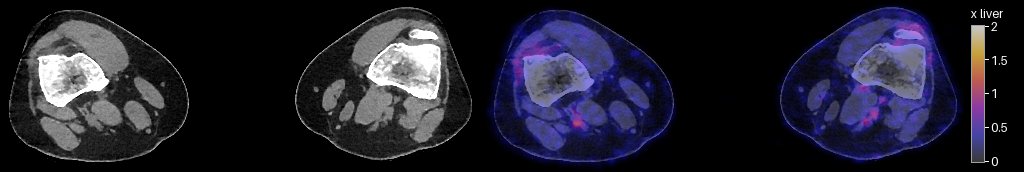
[18F]FDG PET/CT, axial slice; CT on the left, PET fused with CT on the right.
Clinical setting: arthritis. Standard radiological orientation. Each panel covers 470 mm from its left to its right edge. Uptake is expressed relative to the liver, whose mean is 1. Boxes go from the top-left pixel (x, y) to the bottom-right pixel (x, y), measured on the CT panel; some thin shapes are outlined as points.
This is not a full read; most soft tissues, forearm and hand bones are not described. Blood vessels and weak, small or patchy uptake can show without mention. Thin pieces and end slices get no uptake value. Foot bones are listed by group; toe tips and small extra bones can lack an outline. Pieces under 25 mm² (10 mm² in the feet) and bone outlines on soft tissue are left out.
Level of the knees.
[{"structure": "left femur", "location": "(366, 41) to (440, 98)", "uptake": "mean uptake 0.1 times the liver's"}, {"structure": "right femur", "location": "(38, 52) to (108, 106)", "uptake": "mean uptake 0.1 times the liver's"}, {"structure": "left patella", "location": "(412, 24) to (438, 38)"}]